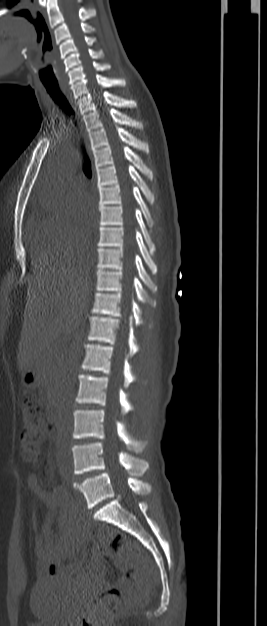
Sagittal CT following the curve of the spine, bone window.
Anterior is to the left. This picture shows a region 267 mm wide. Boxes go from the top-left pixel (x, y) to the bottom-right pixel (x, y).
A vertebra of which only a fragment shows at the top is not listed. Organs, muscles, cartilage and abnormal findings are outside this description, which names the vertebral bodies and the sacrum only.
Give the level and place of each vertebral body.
The C2 vertebra is at (47, 0) to (64, 27) (only partly shown). C3 at (54, 26) to (68, 39). The C4 vertebra is at (61, 41) to (74, 53). C5: (65, 54) to (79, 67). C6 at (69, 68) to (83, 79). The C7 vertebra is at (72, 82) to (86, 95). The T1 vertebra is at (80, 96) to (93, 110). T2: (84, 113) to (99, 128). The T3 vertebra is at (90, 131) to (106, 146). T4 at (94, 148) to (111, 165). T5: (98, 167) to (115, 184). T6 at (100, 188) to (119, 203). T7 at (101, 206) to (121, 224). The T8 vertebra is at (100, 227) to (122, 245). T9 at (100, 251) to (120, 266). The T10 vertebra is at (97, 272) to (120, 290). T11 at (94, 293) to (119, 315). The T12 vertebra is at (89, 317) to (117, 341). The L1 vertebra is at (83, 345) to (111, 370). The L2 vertebra is at (77, 375) to (106, 402). The L3 vertebra is at (73, 410) to (103, 437). L4 at (72, 443) to (103, 473). The L5 vertebra is at (79, 474) to (111, 505). The sacrum and coccyx are at (93, 497) to (170, 616).